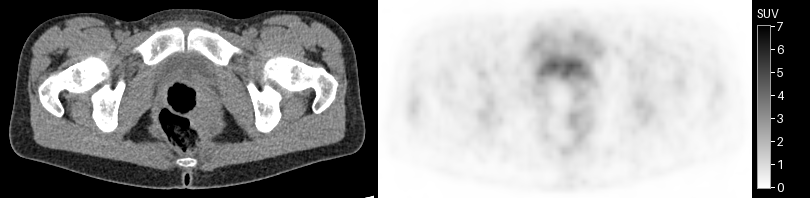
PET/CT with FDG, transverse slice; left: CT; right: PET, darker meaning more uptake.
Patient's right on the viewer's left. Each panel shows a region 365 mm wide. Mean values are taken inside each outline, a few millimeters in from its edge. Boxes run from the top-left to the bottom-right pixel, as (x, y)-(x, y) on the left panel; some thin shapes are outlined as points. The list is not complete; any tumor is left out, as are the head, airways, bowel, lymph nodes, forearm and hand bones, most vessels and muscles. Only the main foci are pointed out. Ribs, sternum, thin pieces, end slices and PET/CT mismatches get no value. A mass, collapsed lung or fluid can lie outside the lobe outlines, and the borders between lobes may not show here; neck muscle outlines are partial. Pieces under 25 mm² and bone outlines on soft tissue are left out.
The slice passes through the pelvis.
Anatomy and uptake:
Urinary bladder: (162, 54)-(210, 74); peak SUV 4.7 in this picture
Left femoral artery: (249, 29)-(256, 35)
Right femoral artery: (114, 30)-(121, 37)
Left femoral vein: (243, 32)-(250, 37)
Left gluteus maximus: (208, 109)-(342, 166); SUVmean 0.4
Right gluteus maximus: outline (37, 112) (94, 135) (158, 147) (164, 152) (167, 162) (159, 168) (45, 145) (34, 131) (32, 119); SUVmean 0.4
Left iliopsoas: (259, 26)-(302, 55); SUVmean 0.7
Right iliopsoas: (80, 27)-(113, 49); SUVmean 0.5
Left pubic bone: (188, 29)-(238, 65); SUVmean 1.9
Left ischium: (248, 82)-(281, 131); SUVmean 1.2
Right pubic bone: (139, 27)-(184, 65); SUVmean 1.8
Right ischium: (92, 81)-(124, 131); SUVmean 1.1
Coccyx or lowest sacrum: (177, 158)-(195, 166)
Left femur: (263, 55)-(337, 112); SUVmean 0.6
Right femur: (38, 56)-(108, 116); SUVmean 0.6
Increased uptake in or close to the urinary bladder lies at (171, 63)-(180, 68) and (187, 62)-(201, 73); brightest of these: peak SUV 4.7 in this picture.